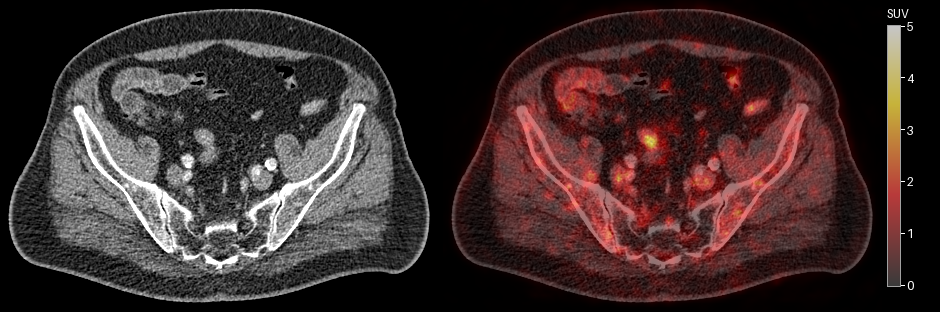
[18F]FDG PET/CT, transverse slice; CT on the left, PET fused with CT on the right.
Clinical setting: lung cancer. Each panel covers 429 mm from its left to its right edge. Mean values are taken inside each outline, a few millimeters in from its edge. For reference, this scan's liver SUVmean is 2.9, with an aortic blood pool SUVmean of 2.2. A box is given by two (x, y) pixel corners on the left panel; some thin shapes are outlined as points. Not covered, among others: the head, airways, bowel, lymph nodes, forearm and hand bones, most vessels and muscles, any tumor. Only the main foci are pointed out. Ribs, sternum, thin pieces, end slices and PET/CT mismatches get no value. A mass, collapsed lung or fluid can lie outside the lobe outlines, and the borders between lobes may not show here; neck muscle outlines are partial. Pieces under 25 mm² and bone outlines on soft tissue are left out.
Pelvis.
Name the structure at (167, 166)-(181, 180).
Right iliac vein.
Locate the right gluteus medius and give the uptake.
At (51, 138)-(129, 217); SUVmean 0.7.
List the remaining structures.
Right deep back muscles: (191, 260)-(201, 265)
Right ilium: outline (79, 105) (95, 126) (111, 158) (131, 176) (151, 183) (161, 192) (159, 204) (164, 211) (165, 230) (170, 240) (167, 250) (163, 250) (148, 233) (122, 189) (109, 181) (89, 158) (74, 116) (74, 106); SUVmean 1.3
Left iliopsoas: (274, 107)-(350, 180); SUVmean 0.9
Left gluteus medius: outline (376, 129) (383, 130) (389, 143) (389, 183) (383, 199) (324, 219) (311, 220) (311, 214) (365, 162); SUVmean 0.7
Left iliac vein: (253, 170)-(272, 188); SUVmean 1.9, below the liver
Left gluteus minimus: outline (365, 117) (372, 124) (372, 133) (363, 157) (337, 188) (322, 194) (324, 187) (350, 160) (359, 123); SUVmean 0.8
Right iliac artery: (182, 155)-(192, 166)
Left gluteus maximus: (271, 214)-(383, 268); SUVmean 0.5
Left ilium: outline (355, 103) (362, 103) (365, 110) (357, 125) (350, 161) (314, 197) (285, 241) (271, 250) (274, 219) (281, 205) (281, 189) (289, 183) (307, 179) (331, 158); SUVmean 1.4
Left iliac artery: (265, 158)-(276, 169)
Right gluteus minimus: outline (68, 123) (75, 124) (86, 153) (121, 192) (121, 199) (87, 173) (68, 140); SUVmean 0.9
Right gluteus maximus: (53, 211)-(172, 271); SUVmean 0.5
Sacrum: (162, 194)-(279, 268); SUVmean 0.6
Right iliopsoas: (96, 118)-(158, 179); SUVmean 0.9